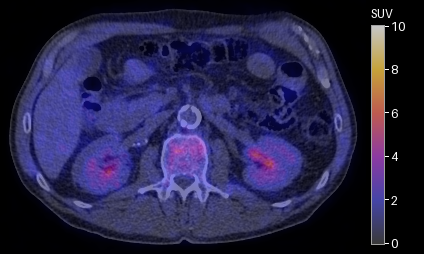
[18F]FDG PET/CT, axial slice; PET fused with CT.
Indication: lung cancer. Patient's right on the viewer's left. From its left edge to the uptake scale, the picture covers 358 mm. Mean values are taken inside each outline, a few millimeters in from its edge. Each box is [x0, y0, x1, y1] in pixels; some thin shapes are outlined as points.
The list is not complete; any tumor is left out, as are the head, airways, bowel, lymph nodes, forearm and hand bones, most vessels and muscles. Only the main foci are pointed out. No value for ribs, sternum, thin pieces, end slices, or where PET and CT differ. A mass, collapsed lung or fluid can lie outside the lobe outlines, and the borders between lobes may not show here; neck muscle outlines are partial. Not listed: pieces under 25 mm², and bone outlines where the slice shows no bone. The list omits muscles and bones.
Abdominal level.
[{"structure": "gallbladder", "location": "[76, 49, 100, 79]", "uptake": "mean SUV 1.4, below the liver"}, {"structure": "left kidney", "location": "[242, 135, 303, 190]", "uptake": "mean SUV 2.4, above the liver"}, {"structure": "right kidney", "location": "[71, 135, 129, 193]", "uptake": "mean SUV 2.3, above the liver"}, {"structure": "liver", "location": "[33, 55, 83, 177]", "uptake": "mean SUV 1.8"}, {"structure": "pancreas", "location": "[132, 92, 169, 116]", "uptake": "mean SUV 1.7, similar to the liver"}, {"structure": "aorta", "location": "[178, 106, 200, 127]", "uptake": "mean SUV 1.5, below the liver"}, {"structure": "IVC", "location": "[145, 111, 167, 128]"}]
On PET there is increased uptake at [250, 150, 273, 169], in or next to the left kidney (SUV up to 5.4 here). On PET there is increased uptake at [104, 167, 112, 176], in or next to the right kidney (SUV up to 5.0 here).